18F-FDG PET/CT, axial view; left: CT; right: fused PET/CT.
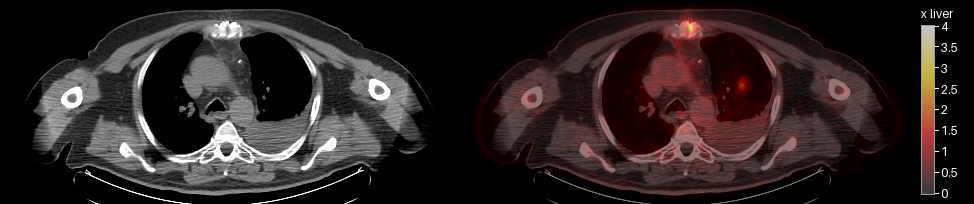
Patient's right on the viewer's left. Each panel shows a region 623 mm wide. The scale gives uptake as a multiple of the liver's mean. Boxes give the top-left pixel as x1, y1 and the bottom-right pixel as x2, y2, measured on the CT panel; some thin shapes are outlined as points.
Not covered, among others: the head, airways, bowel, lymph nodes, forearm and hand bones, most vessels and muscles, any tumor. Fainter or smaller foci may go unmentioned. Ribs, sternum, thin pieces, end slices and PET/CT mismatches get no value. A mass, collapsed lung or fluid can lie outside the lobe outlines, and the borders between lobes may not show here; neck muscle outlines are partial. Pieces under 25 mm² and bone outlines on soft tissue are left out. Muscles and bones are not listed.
Thoracic level.
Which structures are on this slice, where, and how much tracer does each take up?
On this slice:
- Right lower lobe: x1=162 y1=124 x2=211 y2=153; mean uptake 0.3 times the liver's
- Left upper lobe: x1=243 y1=34 x2=310 y2=112; mean uptake 0.3 times the liver's
- Right upper lobe: x1=143 y1=34 x2=205 y2=140; mean uptake 0.3 times the liver's
- Aorta: x1=192 y1=56 x2=228 y2=85 and x1=230 y1=97 x2=253 y2=125; mean uptake 0.7 times the liver's
A focus of increased uptake lies at the edge of the sternum, at x1=226 y1=20 x2=233 y2=31; peak uptake 2.6 times the liver's mean. There is a focus of increased uptake in the left lung field, in or next to the left upper lobe (peak uptake 2.2 times the liver's mean), at x1=278 y1=80 x2=285 y2=89.